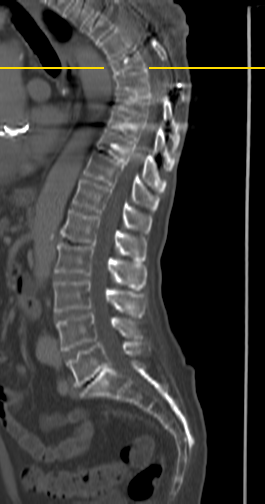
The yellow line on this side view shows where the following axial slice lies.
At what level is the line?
The line crosses the T6 vertebral body.
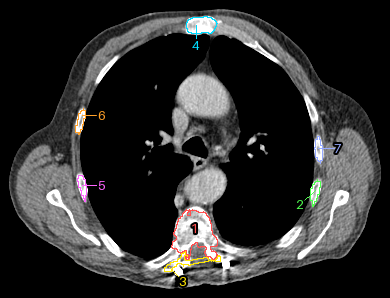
Transverse CT slice, soft-tissue window.
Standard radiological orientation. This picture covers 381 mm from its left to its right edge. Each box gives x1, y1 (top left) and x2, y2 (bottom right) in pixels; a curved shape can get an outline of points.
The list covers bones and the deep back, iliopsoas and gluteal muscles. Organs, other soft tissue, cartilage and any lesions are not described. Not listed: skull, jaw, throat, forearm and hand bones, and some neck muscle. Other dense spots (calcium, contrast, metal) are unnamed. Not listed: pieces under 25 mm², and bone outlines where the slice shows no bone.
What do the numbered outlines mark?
1: T6 vertebra
2: left rib
3: T7 vertebra
4: sternum
5: right rib
6: right rib
7: left rib
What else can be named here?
Left scapula: outline 340,190 348,194 346,202 334,209 330,224 320,239 302,257 298,257 298,254 308,247 327,225 335,195
Right scapula: outline 52,190 59,192 63,204 78,228 86,234 93,235 99,241 98,244 76,230 68,213 62,207 48,201 46,196
Right ribs: x1=95 y1=58 x2=116 y2=83 and x1=101 y1=235 x2=122 y2=255 and outline 173,242 179,247 179,253 176,257 155,268 147,266 149,262 168,251
Left ribs: x1=246 y1=41 x2=279 y2=63 and x1=304 y1=96 x2=317 y2=121 and x1=277 y1=227 x2=300 y2=246 and x1=214 y1=238 x2=239 y2=254